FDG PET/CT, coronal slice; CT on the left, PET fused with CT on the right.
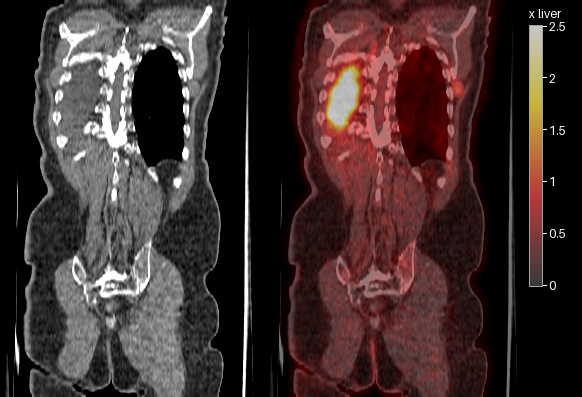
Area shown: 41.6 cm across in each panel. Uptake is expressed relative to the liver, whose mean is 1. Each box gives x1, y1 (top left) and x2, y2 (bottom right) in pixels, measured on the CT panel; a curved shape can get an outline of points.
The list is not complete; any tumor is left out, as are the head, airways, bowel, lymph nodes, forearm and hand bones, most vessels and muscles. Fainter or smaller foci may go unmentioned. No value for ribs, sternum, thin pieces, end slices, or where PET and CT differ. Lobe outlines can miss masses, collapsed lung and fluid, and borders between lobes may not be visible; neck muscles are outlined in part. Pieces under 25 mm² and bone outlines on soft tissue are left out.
The plane lies in the back part of the trunk.
[{"structure": "left lower lobe", "location": "x1=133 y1=47 x2=183 y2=165", "uptake": "mean uptake 0.4 times the liver's"}, {"structure": "left deep back muscles", "location": "x1=114 y1=163 x2=158 y2=271 and x1=127 y1=31 x2=144 y2=55", "uptake": "mean uptake 0.4 times the liver's"}, {"structure": "right deep back muscles", "location": "x1=72 y1=141 x2=112 y2=280 and x1=103 y1=28 x2=121 y2=55", "uptake": "mean uptake 0.5 times the liver's"}, {"structure": "left gluteus maximus", "location": "x1=120 y1=263 x2=184 y2=396", "uptake": "mean uptake 0.3 times the liver's"}, {"structure": "right gluteus maximus", "location": "x1=57 y1=263 x2=96 y2=377", "uptake": "mean uptake 0.3 times the liver's"}, {"structure": "left gluteus medius", "location": "x1=153 y1=250 x2=165 y2=262"}, {"structure": "left ilium", "location": "x1=133 y1=241 x2=151 y2=290", "uptake": "mean uptake 0.5 times the liver's"}, {"structure": "right ilium", "location": "x1=73 y1=256 x2=85 y2=283", "uptake": "mean uptake 0.4 times the liver's"}, {"structure": "sacrum and coccyx", "location": "x1=84 y1=263 x2=138 y2=302 and x1=107 y1=319 x2=114 y2=324", "uptake": "mean uptake 0.3 times the liver's"}, {"structure": "left scapula", "location": "outline 207,6 210,6 210,15 203,27 192,38 192,77 187,77 186,69 189,69 191,65 189,41 186,37 179,37 179,34 188,34 189,31 193,31 201,21 and x1=164 y1=25 x2=177 y2=33"}, {"structure": "right scapula", "location": "outline 60,25 66,25 70,34 83,34 84,31 86,34 87,31 93,31 96,28 91,37 81,40 71,50 66,65 63,65 63,63 68,55 70,44 62,37 59,30", "uptake": "mean uptake 0.5 times the liver's"}, {"structure": "vertebrae (parts of 10 levels)", "location": "x1=122 y1=38 x2=124 y2=46 and x1=138 y1=44 x2=142 y2=49 and x1=116 y1=47 x2=129 y2=58 and x1=101 y1=53 x2=134 y2=68 and x1=108 y1=69 x2=113 y2=80 and x1=123 y1=75 x2=126 y2=87 and x1=107 y1=91 x2=111 y2=99 and x1=121 y1=91 x2=124 y2=102 and x1=103 y1=106 x2=109 y2=124 and x1=120 y1=106 x2=124 y2=118 and x1=94 y1=122 x2=126 y2=146 and x1=125 y1=144 x2=132 y2=152 and x1=112 y1=153 x2=118 y2=165 and x1=125 y1=159 x2=128 y2=165 and x1=113 y1=169 x2=118 y2=183 and x1=112 y1=188 x2=115 y2=199"}, {"structure": "right ribs", "location": "x1=70 y1=53 x2=100 y2=65 and x1=99 y1=66 x2=105 y2=77 and x1=60 y1=72 x2=69 y2=83 and x1=100 y1=84 x2=107 y2=93 and x1=55 y1=91 x2=61 y2=102 and x1=96 y1=103 x2=103 y2=112 and x1=53 y1=113 x2=59 y2=124 and x1=86 y1=122 x2=98 y2=133 and x1=57 y1=138 x2=65 y2=146 and x1=74 y1=150 x2=84 y2=158"}, {"structure": "left ribs", "location": "x1=163 y1=38 x2=173 y2=46 and x1=144 y1=44 x2=154 y2=49 and x1=173 y1=53 x2=183 y2=62 and x1=136 y1=56 x2=140 y2=62 and x1=179 y1=69 x2=185 y2=80 and x1=129 y1=72 x2=133 y2=80 and x1=182 y1=88 x2=188 y2=99 and x1=127 y1=88 x2=130 y2=96 and x1=183 y1=106 x2=188 y2=118 and x1=125 y1=106 x2=130 y2=112 and x1=184 y1=125 x2=189 y2=137 and x1=127 y1=125 x2=134 y2=130 and x1=133 y1=144 x2=139 y2=152 and x1=183 y1=147 x2=187 y2=158 and x1=148 y1=169 x2=156 y2=180 and x1=174 y1=178 x2=181 y2=187"}]
Increased uptake in the chest, right of the midline covers x1=62 y1=66 x2=95 y2=127 (peak above 2.5 times the liver's mean, the top of the scale).